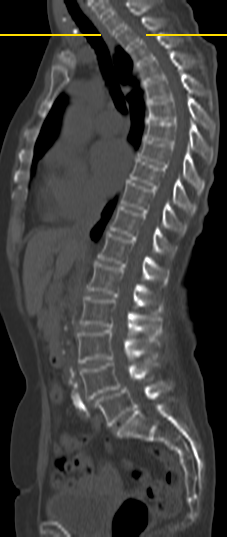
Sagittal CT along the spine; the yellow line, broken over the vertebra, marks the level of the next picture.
Level: T2.
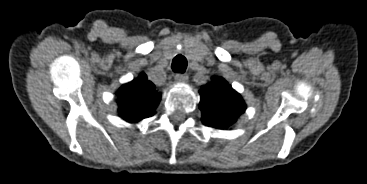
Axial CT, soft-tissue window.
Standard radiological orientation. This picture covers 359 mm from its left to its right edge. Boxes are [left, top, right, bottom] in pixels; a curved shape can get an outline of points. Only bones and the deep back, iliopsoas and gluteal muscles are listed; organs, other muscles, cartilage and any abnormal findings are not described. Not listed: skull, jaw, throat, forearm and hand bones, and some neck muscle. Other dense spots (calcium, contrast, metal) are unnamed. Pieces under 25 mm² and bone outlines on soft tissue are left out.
The part of T1 is at [174, 83, 189, 88]. The T2 vertebra is at [165, 89, 195, 111]. The part of T3 is at outline 162,115 165,115 174,132 179,132 180,126 192,118 193,126 201,129 207,140 200,140 186,128 176,141 173,150 175,162 171,163 173,143 168,130 159,128 143,132 142,129 146,124 158,121. Left rib 1 at [233, 83, 242, 92]. Left rib 2 at [246, 107, 253, 117]. Left rib 3 at [209, 130, 242, 139]. Right rib 1: [120, 73, 132, 82]. The right rib 2 is at [103, 92, 113, 103]. The right rib 3 is at [108, 117, 148, 128]. Left clavicle at [215, 47, 230, 61]. The right clavicle is at [136, 42, 153, 54]. Left humerus: [293, 82, 319, 102]. The right humerus is at [50, 55, 81, 87]. Left scapula at outline 286,91 303,98 307,106 288,116 287,124 294,138 287,154 279,157 284,139 283,127 276,125 261,132 268,128 267,124. The right scapula is at outline 78,84 81,84 80,92 87,108 100,125 99,129 87,126 83,119 77,123 75,135 80,153 70,148 71,137 66,121 71,106 54,93 54,88. The left paraspinal muscles are at [179, 135, 202, 154]. The right paraspinal muscles are at [139, 130, 170, 154].